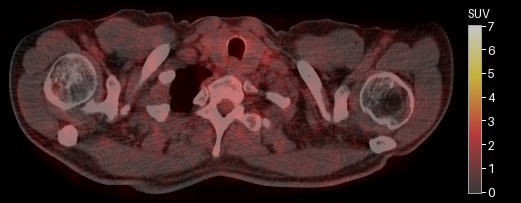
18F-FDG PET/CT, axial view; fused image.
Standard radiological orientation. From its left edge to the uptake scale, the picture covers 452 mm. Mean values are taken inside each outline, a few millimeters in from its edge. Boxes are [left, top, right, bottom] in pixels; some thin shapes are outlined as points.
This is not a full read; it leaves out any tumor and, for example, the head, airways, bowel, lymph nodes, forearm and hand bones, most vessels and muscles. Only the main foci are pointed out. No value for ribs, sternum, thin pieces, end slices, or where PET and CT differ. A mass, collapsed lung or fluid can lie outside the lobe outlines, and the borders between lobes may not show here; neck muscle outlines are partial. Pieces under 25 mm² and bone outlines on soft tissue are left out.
The slice passes through the thoracic inlet.
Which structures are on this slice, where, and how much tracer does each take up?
The upper lobe of the right lung is at [172, 67, 209, 109]. The left lobe of the thyroid is at [239, 33, 263, 70], mean SUV 1.2. Right lobe of the thyroid, [211, 32, 233, 65], mean SUV 1.3. Left paraspinal muscles [224, 124, 257, 153]: mean SUV 1.1. Right paraspinal muscles [180, 119, 214, 153]: mean SUV 0.8. Left clavicle, outline 300,60 306,62 315,73 320,83 323,105 330,113 331,121 322,113 302,76 297,64, mean SUV 0.7. The right clavicle is at outline 167,43 169,49 164,58 138,86 149,56 159,46 and [119, 91, 136, 114], mean SUV 1.0. Left humerus [360, 72, 413, 129]: mean SUV 0.4. Right humerus, [44, 53, 96, 109], mean SUV 0.5. The left scapula is at [331, 89, 357, 123] and [370, 135, 395, 152], mean SUV 0.7. The right scapula is at [77, 78, 119, 120] and [58, 125, 77, 145], mean SUV 0.8. The vertebrae (parts of two levels) are at [208, 76, 243, 101] and outline 211,99 218,99 215,108 222,118 236,107 243,107 244,115 259,118 259,128 251,131 243,121 234,117 221,133 216,155 213,154 216,127 209,118 196,114, mean SUV 1.3. The right ribs are at [160, 71, 174, 83] and [194, 89, 208, 103] and [147, 104, 169, 121]. The left ribs are at [267, 93, 288, 107] and [257, 116, 268, 126].